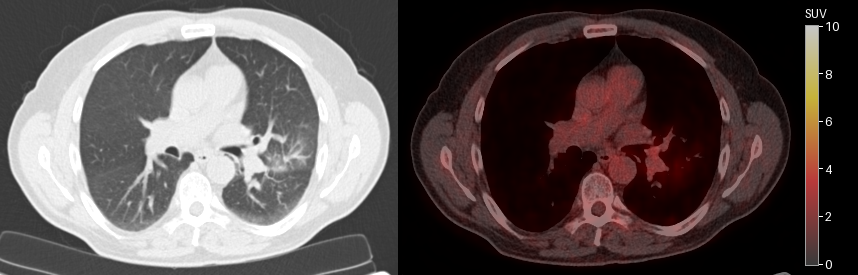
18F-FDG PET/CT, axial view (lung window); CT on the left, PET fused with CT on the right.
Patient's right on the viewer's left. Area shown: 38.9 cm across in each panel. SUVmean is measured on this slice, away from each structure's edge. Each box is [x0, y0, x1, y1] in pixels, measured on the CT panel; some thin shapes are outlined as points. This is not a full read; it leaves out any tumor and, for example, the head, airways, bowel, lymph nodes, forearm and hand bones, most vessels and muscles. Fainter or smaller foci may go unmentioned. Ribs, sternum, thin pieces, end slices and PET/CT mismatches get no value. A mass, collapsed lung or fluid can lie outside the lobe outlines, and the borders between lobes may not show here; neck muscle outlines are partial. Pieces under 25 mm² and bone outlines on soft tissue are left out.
The slice passes through the chest.
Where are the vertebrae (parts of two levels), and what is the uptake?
Outline 194,172 208,181 211,193 208,206 228,218 228,223 222,226 211,220 199,225 183,222 169,233 165,224 182,213 180,184 186,175 and [192, 229, 198, 245]; SUVmean about 1.4.
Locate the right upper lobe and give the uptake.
At [80, 36, 211, 180]; SUVmean about 0.4.
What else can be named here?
Left scapula: outline 354,136 359,142 358,153 348,162 335,185 322,195 322,191 332,183 344,168 349,146
Aorta: [174, 81, 205, 109] and [206, 157, 234, 183]; SUVmean about 1.9
Right middle lobe: [123, 117, 148, 137]
Left ribs: [274, 44, 304, 66] and [319, 98, 327, 122] and [317, 146, 327, 179] and outline 303,204 305,208 301,216 282,233 268,236 252,231 254,226 265,227 279,223
Right deep back muscles: [154, 226, 191, 248]; SUVmean about 0.9
Right lower lobe: [88, 152, 193, 231]; SUVmean about 0.6
Sternum: [181, 23, 214, 36]
Left lower lobe: [222, 170, 311, 225]; SUVmean about 0.7
Left deep back muscles: [202, 224, 244, 246]; SUVmean about 0.9
Left upper lobe: [215, 36, 318, 171] and [270, 147, 275, 153]; SUVmean about 0.4
Right scapula: outline 42,147 45,147 49,153 49,166 53,176 68,191 71,199 63,193 50,173 40,163 39,151
Right ribs: [92, 46, 122, 69] and [74, 98, 81, 122] and [69, 144, 79, 174] and outline 82,193 93,203 104,218 108,229 121,237 119,239 106,231 91,216 83,203
Pulmonary artery: outline 215,66 230,66 236,72 239,78 236,94 222,107 210,131 201,139 188,145 159,148 154,140 159,133 181,126 206,108 209,100 206,75 and [248, 157, 261, 169]; SUVmean about 1.7